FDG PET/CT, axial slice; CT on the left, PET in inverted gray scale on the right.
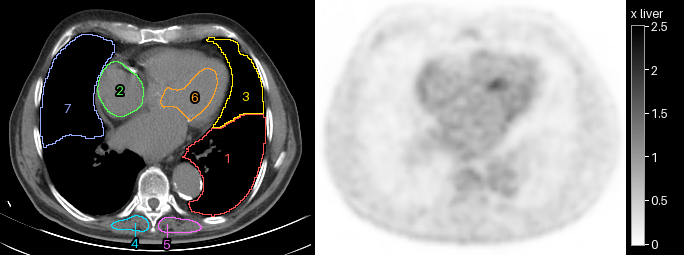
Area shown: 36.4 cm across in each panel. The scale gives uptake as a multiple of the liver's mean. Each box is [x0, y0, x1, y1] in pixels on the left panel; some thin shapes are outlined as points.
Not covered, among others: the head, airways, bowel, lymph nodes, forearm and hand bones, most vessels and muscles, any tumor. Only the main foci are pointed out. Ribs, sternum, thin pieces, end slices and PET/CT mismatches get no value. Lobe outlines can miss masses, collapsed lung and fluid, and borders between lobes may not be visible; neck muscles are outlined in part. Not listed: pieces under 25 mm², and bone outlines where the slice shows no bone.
The slice passes through the chest.
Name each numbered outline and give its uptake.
1: left lower lobe, mean uptake 0.3 times the liver's
2: right atrium, mean uptake 0.8 times the liver's
3: left upper lobe, mean uptake 0.2 times the liver's
4: right deep back muscles, mean uptake 0.4 times the liver's
5: left deep back muscles, mean uptake 0.4 times the liver's
6: left ventricle, mean uptake 0.9 times the liver's
7: right middle lobe, mean uptake 0.2 times the liver's
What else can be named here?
Right lower lobe: [44, 135, 143, 214]; mean uptake 0.2 times the liver's
Myocardium: outline 201,59 221,62 228,74 228,84 223,101 215,114 207,122 196,125 191,121 209,105 215,94 218,84 216,71 204,67 183,87 177,89 167,86 167,82; mean uptake 0.8 times the liver's
Left atrium: [116, 107, 188, 156]; mean uptake 0.8 times the liver's
Right ventricle: [140, 49, 201, 81]; mean uptake 0.6 times the liver's
Aorta: [174, 163, 201, 199]; mean uptake 0.8 times the liver's
Left scapula: [275, 153, 284, 166]
Sternum: [137, 29, 168, 42]
Vertebrae (parts of two levels): [137, 167, 169, 210] and [144, 210, 164, 224]; mean uptake 0.8 times the liver's
Right ribs: [52, 35, 68, 56] and [35, 80, 41, 106] and [34, 130, 41, 157] and outline 53,189 77,211 94,220 83,220 69,212 57,199 52,191 and [121, 196, 138, 215]
Left ribs: [229, 33, 236, 38] and [255, 59, 268, 90] and [266, 111, 271, 140] and [249, 163, 265, 200] and [169, 196, 181, 212] and [203, 217, 223, 223]